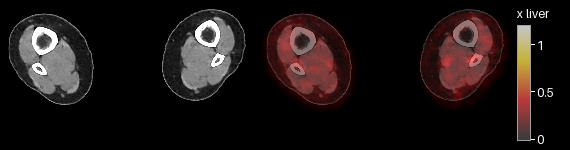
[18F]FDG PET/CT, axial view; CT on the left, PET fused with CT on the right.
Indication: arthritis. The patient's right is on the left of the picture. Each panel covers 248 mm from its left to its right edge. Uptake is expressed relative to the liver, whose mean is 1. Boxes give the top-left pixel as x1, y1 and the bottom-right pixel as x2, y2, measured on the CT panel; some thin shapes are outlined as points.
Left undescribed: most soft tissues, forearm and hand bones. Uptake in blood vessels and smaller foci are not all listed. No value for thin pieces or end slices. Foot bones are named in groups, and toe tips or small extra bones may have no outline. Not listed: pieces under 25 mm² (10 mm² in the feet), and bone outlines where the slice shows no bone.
The slice passes through the lower legs.
| Structure | Location | Uptake |
|---|---|---|
| left fibula | x1=212 y1=53 x2=223 y2=66 | - |
| right fibula | x1=32 y1=63 x2=45 y2=75 | - |
| left tibia | x1=195 y1=20 x2=220 y2=46 | mean uptake 0.1 times the liver's |
| right tibia | x1=31 y1=26 x2=57 y2=55 | mean uptake 0.1 times the liver's |